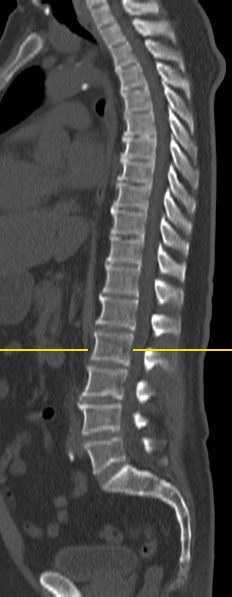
The yellow line on this side view shows where the following axial slice lies.
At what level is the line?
Level: L2.
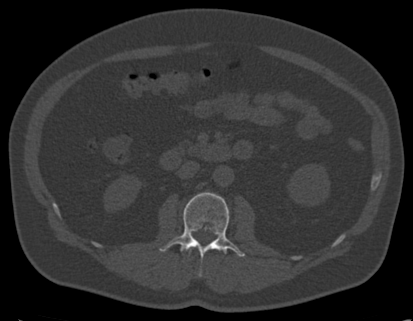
Transverse CT slice, bone window.
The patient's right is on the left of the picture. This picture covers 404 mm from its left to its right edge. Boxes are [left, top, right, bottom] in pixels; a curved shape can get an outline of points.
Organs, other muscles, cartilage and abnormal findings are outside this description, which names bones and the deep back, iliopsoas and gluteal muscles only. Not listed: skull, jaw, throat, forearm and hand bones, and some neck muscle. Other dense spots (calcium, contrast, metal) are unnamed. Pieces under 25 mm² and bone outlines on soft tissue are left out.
[{"structure": "L2 vertebra", "location": "[159, 192, 244, 257]"}, {"structure": "left 10th rib", "location": "[371, 173, 381, 189]"}, {"structure": "left 11th rib", "location": "[333, 233, 346, 245]"}, {"structure": "left 12th rib", "location": "[291, 256, 301, 258]"}, {"structure": "right 11th rib", "location": "[53, 201, 59, 217]"}, {"structure": "right 12th rib", "location": "[91, 241, 101, 246]"}, {"structure": "left deep back muscles", "location": "[205, 253, 284, 291]"}, {"structure": "right deep back muscles", "location": "[111, 250, 196, 288]"}, {"structure": "left psoas", "location": "[234, 198, 252, 240]"}, {"structure": "right psoas", "location": "[159, 198, 178, 237]"}]